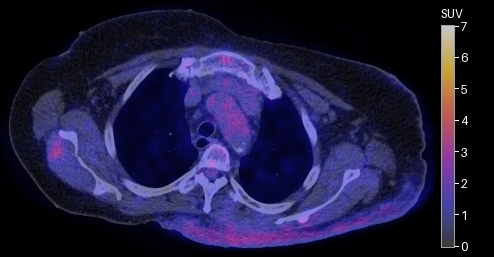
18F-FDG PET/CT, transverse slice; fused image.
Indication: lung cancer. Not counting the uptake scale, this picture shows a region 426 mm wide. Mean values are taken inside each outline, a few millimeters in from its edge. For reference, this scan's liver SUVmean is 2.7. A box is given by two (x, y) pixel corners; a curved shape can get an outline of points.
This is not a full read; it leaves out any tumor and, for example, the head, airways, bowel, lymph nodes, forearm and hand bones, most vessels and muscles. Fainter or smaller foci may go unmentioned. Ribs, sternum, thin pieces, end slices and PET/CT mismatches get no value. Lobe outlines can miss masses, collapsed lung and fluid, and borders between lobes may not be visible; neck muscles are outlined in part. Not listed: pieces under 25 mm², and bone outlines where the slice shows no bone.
Chest.
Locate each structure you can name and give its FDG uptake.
Outlined structures:
Left upper lobe: (240, 101)-(311, 202); SUVmean 0.7, well below the liver
Right upper lobe: (115, 70)-(196, 186); SUVmean 0.7, well below the liver
Aorta: (215, 95)-(248, 149); SUVmean 2.1, below the liver
Left deep back muscles: (212, 192)-(237, 216); SUVmean 1.3
Right deep back muscles: (175, 189)-(202, 208); SUVmean 1.0
Left scapula: outline (348, 169) (357, 169) (359, 174) (333, 200) (307, 220) (277, 222) (281, 217) (325, 203) (338, 191)
Right scapula: outline (60, 131) (75, 133) (77, 154) (97, 176) (115, 186) (120, 197) (113, 192) (93, 191) (93, 175) (80, 163) (73, 143) (62, 137)
Sternum: (195, 51)-(256, 82)
Vertebrae (parts of two levels): (200, 144)-(228, 169) and (180, 173)-(206, 192) and (216, 178)-(226, 183) and (198, 181)-(224, 211); SUVmean 1.7
Right ribs: (123, 67)-(153, 102) and (106, 126)-(114, 157) and outline (198, 164) (196, 173) (178, 189) (155, 196) (138, 194) (125, 182) (157, 189) (174, 182)
Left ribs: (265, 79)-(281, 99) and (302, 113)-(316, 145) and (303, 166)-(318, 189) and outline (230, 176) (255, 201) (263, 204) (291, 203) (281, 211) (258, 211) (238, 199) (229, 180)